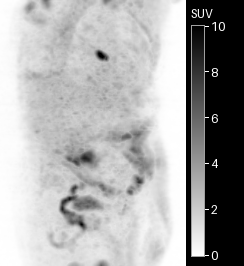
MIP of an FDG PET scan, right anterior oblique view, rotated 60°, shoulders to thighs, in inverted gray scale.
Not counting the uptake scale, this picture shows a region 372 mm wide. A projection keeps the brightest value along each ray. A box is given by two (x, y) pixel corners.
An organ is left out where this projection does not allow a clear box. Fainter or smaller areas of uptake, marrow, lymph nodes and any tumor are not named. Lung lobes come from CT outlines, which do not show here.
[{"structure": "liver", "location": "(22, 71)-(132, 162)", "uptake": "projected value about SUV 2.5"}, {"structure": "urinary bladder", "location": "(67, 196)-(103, 231)", "uptake": "peak SUV 9.9 in this picture"}]
There is a focus of increased uptake in the right lung field, in or next to the right middle lobe (peak above SUV 10, the top of the scale), at (94, 49)-(109, 61). Focal uptake in or next to an elbow, forearm or hand, at (97, 260)-(107, 265): peak SUV 6.0 in this picture. There is a focus of increased uptake at the level of the chest, 18 cm right of the midline (peak SUV 5.6 in this picture), at (39, 0)-(52, 9). A focus of increased uptake lies in the chest, right of the midline, at (100, 0)-(118, 9); peak SUV 5.4 in this picture. Focal uptake in the chest, right of the midline, at (24, 1)-(35, 14): peak SUV 4.8 in this picture. There is a focus of increased uptake in the right arm or shoulder (peak SUV 4.0 in this picture), at (63, 24)-(71, 32).
Further increased uptake at (88, 181)-(113, 194), (133, 175)-(144, 188) and (69, 182)-(84, 194) (highest among them: peak SUV 8.0 in this picture) lies outside the named organs, though on this projection it may overlap them. There is also increased uptake at (124, 128)-(151, 176), (65, 149)-(99, 167) and (58, 194)-(78, 224) on this projection (highest among them: peak SUV 9.1 in this picture).